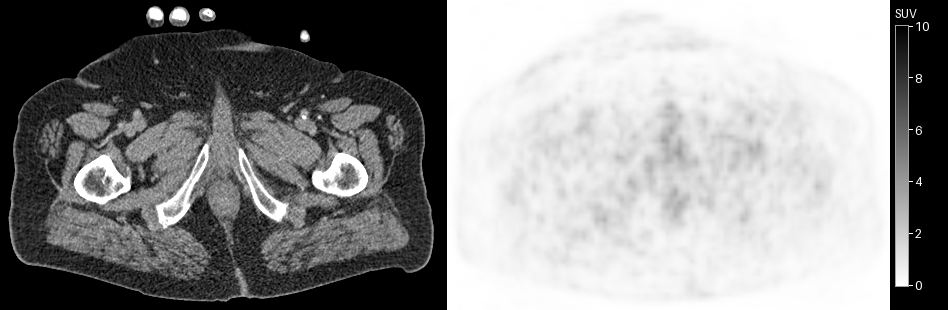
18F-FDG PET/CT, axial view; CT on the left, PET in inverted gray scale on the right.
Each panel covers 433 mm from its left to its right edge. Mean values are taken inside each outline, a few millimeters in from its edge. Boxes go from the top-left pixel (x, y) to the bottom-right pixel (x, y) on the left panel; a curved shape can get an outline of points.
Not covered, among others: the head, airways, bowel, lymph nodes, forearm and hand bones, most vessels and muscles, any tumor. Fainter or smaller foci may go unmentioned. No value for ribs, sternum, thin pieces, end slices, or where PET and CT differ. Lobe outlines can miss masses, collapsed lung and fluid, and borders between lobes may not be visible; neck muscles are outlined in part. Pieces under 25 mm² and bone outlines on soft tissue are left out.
Pelvis.
The left gluteus maximus is at (266, 207) to (399, 270), SUVmean 0.6. Right gluteus maximus (52, 208) to (205, 275): SUVmean 0.8. The right iliopsoas is at (107, 147) to (117, 160). Left inferior pubic (ischiopubic) ramus and ischium, outline (238, 148) (247, 157) (263, 189) (277, 201) (287, 204) (279, 220) (266, 215) (255, 203) (238, 163), SUVmean 1.5. The right inferior pubic (ischiopubic) ramus and ischium are at outline (204, 145) (208, 145) (207, 163) (191, 190) (190, 206) (179, 220) (164, 227) (158, 218) (157, 205) (171, 199) (188, 180), SUVmean 1.6. Left femur, (313, 153) to (367, 196), SUVmean 1.1. The right femur is at (74, 155) to (129, 204), SUVmean 0.9.